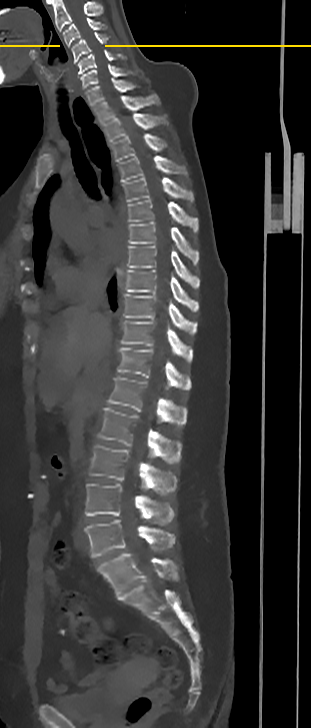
The yellow line on this side view shows where the following axial slice lies.
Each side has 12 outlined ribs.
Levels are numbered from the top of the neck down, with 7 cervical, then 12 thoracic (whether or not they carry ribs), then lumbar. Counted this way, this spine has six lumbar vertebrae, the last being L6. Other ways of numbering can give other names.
The slice is at C4.
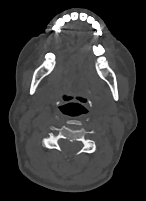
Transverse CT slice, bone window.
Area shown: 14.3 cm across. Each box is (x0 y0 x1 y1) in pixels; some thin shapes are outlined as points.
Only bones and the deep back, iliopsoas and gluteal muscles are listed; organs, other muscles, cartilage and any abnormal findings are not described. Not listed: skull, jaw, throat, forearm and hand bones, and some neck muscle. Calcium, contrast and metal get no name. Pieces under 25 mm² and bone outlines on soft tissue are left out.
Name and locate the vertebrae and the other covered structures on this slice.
C4 vertebra: (46 125 97 154) and (42 139 57 149)